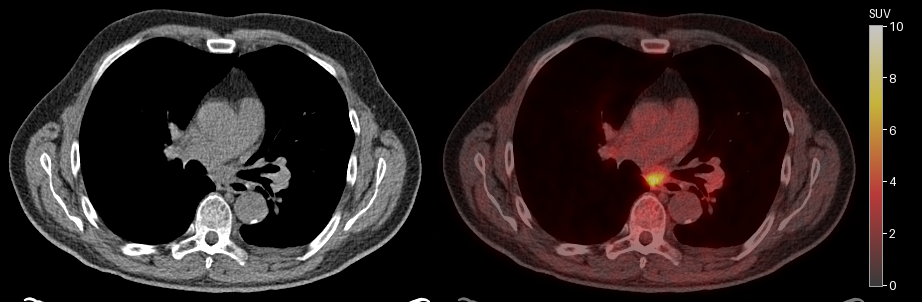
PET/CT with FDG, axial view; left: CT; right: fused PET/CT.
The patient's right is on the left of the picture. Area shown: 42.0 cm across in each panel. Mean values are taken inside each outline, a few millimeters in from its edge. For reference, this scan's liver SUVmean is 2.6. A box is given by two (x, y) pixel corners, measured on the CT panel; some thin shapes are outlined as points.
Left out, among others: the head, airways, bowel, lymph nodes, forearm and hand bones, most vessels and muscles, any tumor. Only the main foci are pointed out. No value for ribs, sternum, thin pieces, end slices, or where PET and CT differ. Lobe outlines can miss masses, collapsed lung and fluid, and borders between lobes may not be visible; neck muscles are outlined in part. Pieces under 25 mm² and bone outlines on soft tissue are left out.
Chest.
Left lower lobe, (241, 185)-(339, 250), SUVmean 0.7, well below the liver. Right lower lobe, (101, 172)-(214, 244), SUVmean 0.6, well below the liver. Left upper lobe (236, 46)-(352, 196): SUVmean 0.5, well below the liver. Right upper lobe, (79, 38)-(235, 221), SUVmean 0.4, well below the liver. Aorta, (198, 102)-(232, 134) and (233, 191)-(268, 224), SUVmean 1.8, below the liver. Pulmonary artery, (186, 99)-(265, 162) and (275, 171)-(289, 188), SUVmean 2.0, below the liver. Left deep back muscles (213, 256)-(259, 278): SUVmean 1.3. The right deep back muscles are at (160, 252)-(203, 275), SUVmean 1.1. The left scapula is at outline (381, 158) (385, 163) (385, 170) (377, 185) (375, 197) (370, 205) (345, 229) (347, 222) (363, 209) (374, 195) (378, 163). Right scapula at outline (44, 153) (50, 160) (53, 190) (67, 211) (80, 220) (81, 229) (67, 215) (51, 190) (49, 175) (40, 161). Sternum: (207, 38)-(234, 52). Vertebrae (parts of two levels), (172, 195)-(246, 264) and (206, 257)-(211, 267), SUVmean 2.3. The right ribs are at (93, 42)-(137, 84) and (72, 143)-(78, 176) and (83, 197)-(97, 227) and (189, 225)-(193, 232) and (167, 243)-(177, 248) and (123, 245)-(155, 255). The left ribs are at (310, 55)-(336, 76) and (349, 111)-(359, 134) and (347, 157)-(356, 185) and outline (335, 215) (339, 215) (339, 219) (328, 239) (308, 258) (298, 259) (306, 255) (310, 243) (320, 235).
There is a focus of increased uptake in the chest, near the midline, next to the right lower lobe (peak SUV 8.3 in this picture), at (210, 169)-(234, 188).